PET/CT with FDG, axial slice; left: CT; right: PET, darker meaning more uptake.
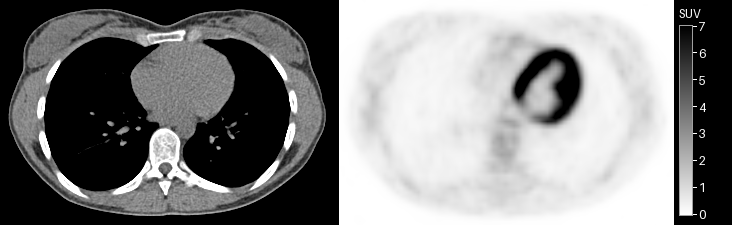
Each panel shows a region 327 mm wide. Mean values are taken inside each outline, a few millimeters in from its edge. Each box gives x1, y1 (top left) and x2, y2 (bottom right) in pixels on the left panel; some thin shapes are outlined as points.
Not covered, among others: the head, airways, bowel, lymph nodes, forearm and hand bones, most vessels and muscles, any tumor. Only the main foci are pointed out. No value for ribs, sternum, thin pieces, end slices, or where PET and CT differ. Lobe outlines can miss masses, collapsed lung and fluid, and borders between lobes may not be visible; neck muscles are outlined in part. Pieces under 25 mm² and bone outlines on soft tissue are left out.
Chest.
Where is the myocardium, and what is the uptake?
Outline 215,51 223,54 234,68 234,90 217,113 203,116 198,111 211,108 226,93 229,84 226,66 220,61 212,61 190,76 178,92 175,85 190,65; peak above SUV 7, the top of the scale.
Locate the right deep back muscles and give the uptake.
At x1=127 y1=183 x2=162 y2=205; SUVmean 0.9.
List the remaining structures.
Left ribs: x1=272 y1=59 x2=286 y2=79 and x1=289 y1=93 x2=295 y2=113 and x1=284 y1=125 x2=294 y2=150 and x1=250 y1=162 x2=277 y2=189 and outline 180,162 201,179 223,186 226,190 206,189 196,184 190,175 181,168
Sternum: x1=148 y1=31 x2=184 y2=42
Left ventricle: x1=179 y1=62 x2=228 y2=110; SUVmean 3.0
Right atrium: x1=130 y1=62 x2=174 y2=108; SUVmean 1.0
Left deep back muscles: x1=169 y1=182 x2=215 y2=205; SUVmean 0.8
Right lower lobe: x1=44 y1=89 x2=157 y2=190; SUVmean 0.4
Left lower lobe: x1=184 y1=94 x2=289 y2=185; SUVmean 0.6
Right ribs: x1=47 y1=63 x2=58 y2=81 and x1=38 y1=97 x2=45 y2=118 and x1=39 y1=133 x2=49 y2=158 and x1=115 y1=162 x2=150 y2=192 and x1=58 y1=174 x2=88 y2=198
Left upper lobe: x1=206 y1=40 x2=285 y2=105; SUVmean 1.1
Left atrium: x1=156 y1=96 x2=197 y2=118; SUVmean 2.3
Right ventricle: x1=153 y1=43 x2=214 y2=85; SUVmean 1.6
Aorta: x1=176 y1=120 x2=195 y2=139; SUVmean 1.1
Vertebrae (parts of two levels): x1=147 y1=129 x2=191 y2=184 and x1=159 y1=180 x2=169 y2=193; SUVmean 2.1
Right middle lobe: x1=50 y1=39 x2=154 y2=102; SUVmean 0.3